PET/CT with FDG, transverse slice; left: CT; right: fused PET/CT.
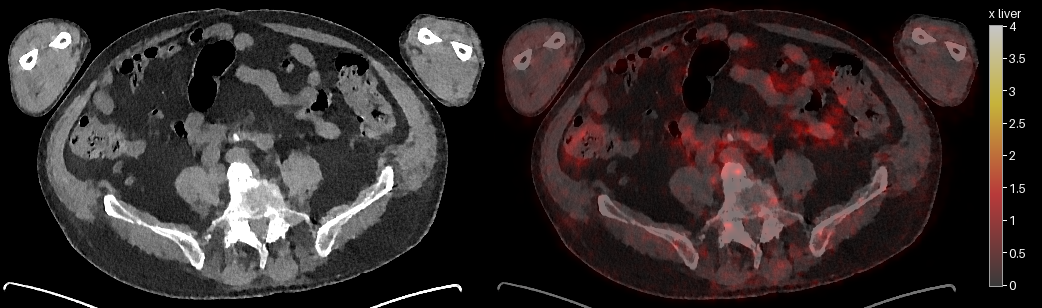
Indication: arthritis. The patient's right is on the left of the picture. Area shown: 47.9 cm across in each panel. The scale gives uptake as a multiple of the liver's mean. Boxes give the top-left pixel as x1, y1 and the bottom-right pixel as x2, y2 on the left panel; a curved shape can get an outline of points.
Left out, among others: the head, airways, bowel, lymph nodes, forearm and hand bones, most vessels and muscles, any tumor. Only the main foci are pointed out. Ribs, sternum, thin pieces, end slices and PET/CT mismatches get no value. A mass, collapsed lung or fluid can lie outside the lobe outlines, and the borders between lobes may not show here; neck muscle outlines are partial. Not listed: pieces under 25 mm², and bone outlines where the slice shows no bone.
Level of the iliac crests.
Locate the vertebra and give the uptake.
Outline 233,162 245,164 251,172 238,174 236,182 255,179 274,184 292,212 308,216 308,220 289,226 285,234 272,241 266,241 270,219 275,217 272,212 261,217 241,215 237,218 239,222 246,222 254,237 265,244 263,268 259,266 261,255 255,246 240,238 230,240 232,229 228,221 221,226 210,226 229,206 230,179 227,173; mean uptake 0.3 times the liver's.
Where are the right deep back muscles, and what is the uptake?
At x1=207 y1=244 x2=255 y2=283; mean uptake 0.3 times the liver's.
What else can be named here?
Left psoas: x1=282 y1=155 x2=318 y2=197; mean uptake 0.2 times the liver's
Left gluteus medius: outline 379,199 386,199 388,204 374,225 338,245 336,241 341,230; mean uptake 0.3 times the liver's
Right ilium: outline 107,195 114,196 127,212 150,224 191,236 203,253 201,268 193,266 181,247 169,238 110,215 104,206; mean uptake 0.3 times the liver's
Left ilium: outline 386,167 392,170 391,189 344,223 335,235 331,251 326,255 319,254 316,249 319,229 330,219 362,202; mean uptake 0.4 times the liver's
Right common iliac vein: x1=210 y1=164 x2=225 y2=181
Right iliac artery: x1=202 y1=142 x2=220 y2=164 and x1=229 y1=132 x2=254 y2=141; mean uptake 0.4 times the liver's
Right gluteus medius: x1=110 y1=221 x2=183 y2=260; mean uptake 0.2 times the liver's
Right psoas: x1=178 y1=169 x2=220 y2=206; mean uptake 0.2 times the liver's
Left common iliac artery: x1=253 y1=135 x2=272 y2=149
Left deep back muscles: x1=270 y1=242 x2=315 y2=278; mean uptake 0.4 times the liver's
Left common iliac vein: x1=226 y1=149 x2=248 y2=161